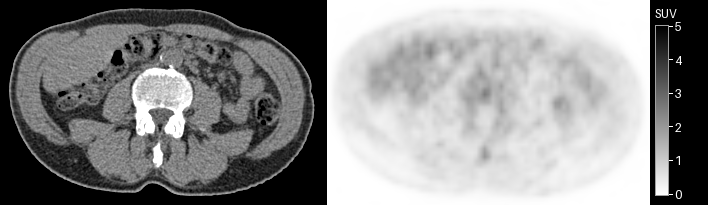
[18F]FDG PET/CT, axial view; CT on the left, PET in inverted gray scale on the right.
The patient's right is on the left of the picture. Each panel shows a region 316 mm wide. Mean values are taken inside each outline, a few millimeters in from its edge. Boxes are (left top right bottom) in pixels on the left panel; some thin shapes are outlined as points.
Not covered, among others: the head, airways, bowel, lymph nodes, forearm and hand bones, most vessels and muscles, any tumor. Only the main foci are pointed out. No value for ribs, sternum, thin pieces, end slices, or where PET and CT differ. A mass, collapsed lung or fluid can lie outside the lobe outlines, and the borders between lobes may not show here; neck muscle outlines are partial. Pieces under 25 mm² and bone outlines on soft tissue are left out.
Abdominal level.
Structures:
Liver: (43 26 128 92); SUVmean about 1.6
Aorta: (164 50 182 66)
Left deep back muscles: (167 137 225 183); SUVmean about 0.6
Right deep back muscles: (89 133 149 179); SUVmean about 0.7
Left psoas: (194 82 219 126); SUVmean about 0.7
Right psoas: (103 79 129 119); SUVmean about 0.8
Vertebrae (parts of two levels): (132 70 191 136) and (146 122 153 132) and (166 123 174 133) and (154 145 162 164); SUVmean about 1.6